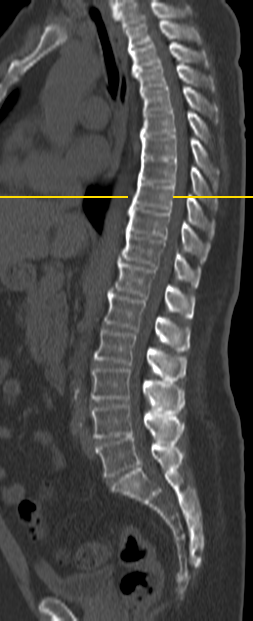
Sagittal CT along the spine; the yellow line, broken over the vertebra, marks the level of the next picture.
The line crosses the T9 vertebral body.
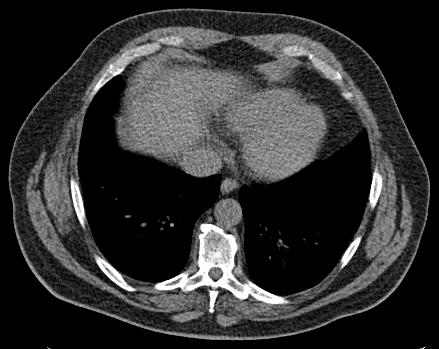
Axial CT, soft-tissue window.
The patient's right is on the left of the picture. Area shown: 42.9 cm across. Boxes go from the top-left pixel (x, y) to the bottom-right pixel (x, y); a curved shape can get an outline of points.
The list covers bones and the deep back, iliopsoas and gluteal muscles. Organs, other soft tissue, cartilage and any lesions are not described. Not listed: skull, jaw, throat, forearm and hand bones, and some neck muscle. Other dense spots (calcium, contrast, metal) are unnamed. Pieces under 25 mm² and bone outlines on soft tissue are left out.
| Structure | Location |
|---|---|
| part of T8 | (209, 291) to (217, 307) |
| T9 | (181, 224) to (247, 297) |
| left rib 7 | (369, 172) to (380, 208) |
| left rib 8 | (341, 238) to (359, 267) |
| left rib 9 | (245, 281) to (282, 302) |
| right rib 6 | outline (119, 59) (122, 62) (124, 61) (124, 67) (121, 71) (114, 76) (112, 75) (92, 93) (108, 65) (117, 62) |
| right rib 7 | (72, 181) to (83, 228) |
| right rib 8 | outline (98, 258) (113, 268) (125, 281) (125, 284) (134, 290) (121, 287) (107, 276) (98, 264) |
| right rib 9 | (157, 269) to (194, 289) |
| left paraspinal muscles | (217, 292) to (263, 319) |
| right paraspinal muscles | (157, 291) to (207, 311) |